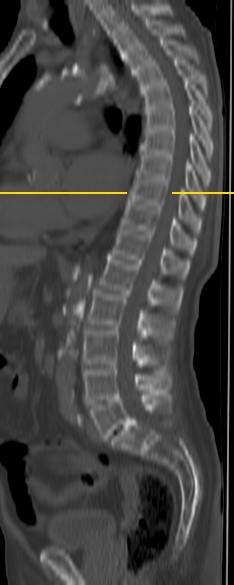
Sagittal CT along the spine; the yellow line, broken over the vertebra, marks the level of the next picture.
The line runs through the body of T10.
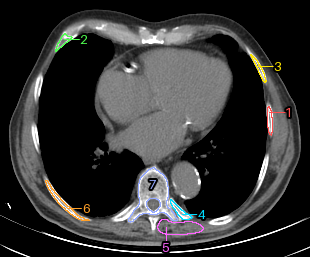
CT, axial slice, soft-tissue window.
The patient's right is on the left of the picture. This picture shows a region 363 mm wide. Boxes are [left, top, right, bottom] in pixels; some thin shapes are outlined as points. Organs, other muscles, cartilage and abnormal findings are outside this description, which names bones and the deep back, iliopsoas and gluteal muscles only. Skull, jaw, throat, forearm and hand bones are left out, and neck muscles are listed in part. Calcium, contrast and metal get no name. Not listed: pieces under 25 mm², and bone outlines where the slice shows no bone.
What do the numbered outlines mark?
1: left 7th rib
2: right 6th rib
3: left 6th rib
4: left 10th rib
5: left deep back muscles
6: right 9th rib
7: T10 vertebra
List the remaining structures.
Part of T9: [149, 217, 158, 228]
Left 8th rib: [256, 156, 267, 192]
Left 9th rib: [209, 216, 230, 224]
Right 7th rib: [34, 75, 42, 100]
Right 8th rib: [32, 125, 38, 151]
Right 10th rib: [112, 206, 133, 220]
Sternum: [140, 31, 165, 43]
Right deep back muscles: [112, 218, 149, 233]